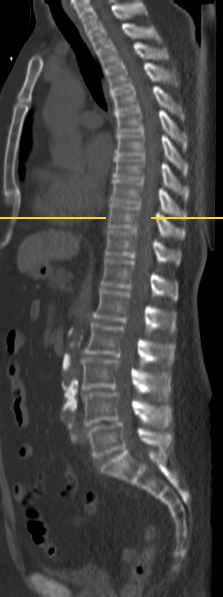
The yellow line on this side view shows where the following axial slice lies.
The line runs through the body of T10.
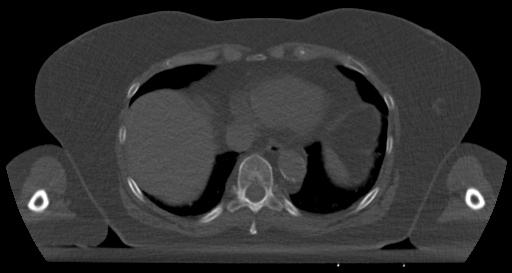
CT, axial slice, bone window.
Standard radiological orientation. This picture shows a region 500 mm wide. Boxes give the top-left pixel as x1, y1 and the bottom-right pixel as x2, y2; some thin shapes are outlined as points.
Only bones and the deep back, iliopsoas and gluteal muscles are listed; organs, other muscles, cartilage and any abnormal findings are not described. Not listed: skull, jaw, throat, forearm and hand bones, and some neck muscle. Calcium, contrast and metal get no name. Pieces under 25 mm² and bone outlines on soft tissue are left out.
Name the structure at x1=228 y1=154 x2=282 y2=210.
T10 vertebra.
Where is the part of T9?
At x1=249 y1=220 x2=256 y2=233.
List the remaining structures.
Left 7th rib: x1=385 y1=94 x2=393 y2=109
Left humerus: x1=465 y1=186 x2=485 y2=210
Right 7th rib: x1=127 y1=83 x2=139 y2=98
Left deep back muscles: x1=260 y1=211 x2=307 y2=232
Left 6th rib: x1=346 y1=57 x2=368 y2=75
Left 9th rib: x1=349 y1=188 x2=377 y2=213
Right 10th rib: x1=200 y1=204 x2=227 y2=221
Right 8th rib: x1=120 y1=127 x2=125 y2=142
Right deep back muscles: x1=211 y1=210 x2=250 y2=230
Left 10th rib: x1=279 y1=198 x2=300 y2=215
Right 9th rib: x1=127 y1=177 x2=143 y2=201
Left 8th rib: x1=386 y1=137 x2=391 y2=153
Right humerus: x1=27 y1=188 x2=48 y2=213